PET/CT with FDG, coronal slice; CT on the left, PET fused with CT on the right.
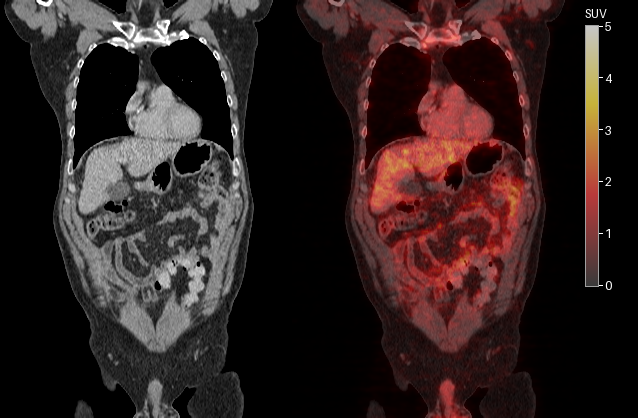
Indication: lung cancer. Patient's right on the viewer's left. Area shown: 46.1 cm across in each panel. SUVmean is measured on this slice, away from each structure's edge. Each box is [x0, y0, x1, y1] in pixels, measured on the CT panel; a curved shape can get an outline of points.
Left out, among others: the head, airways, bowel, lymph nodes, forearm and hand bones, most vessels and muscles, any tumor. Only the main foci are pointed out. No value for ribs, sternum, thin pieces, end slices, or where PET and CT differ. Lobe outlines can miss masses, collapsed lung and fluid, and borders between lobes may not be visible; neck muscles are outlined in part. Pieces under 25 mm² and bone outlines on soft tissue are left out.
The plane lies in the front part of the trunk.
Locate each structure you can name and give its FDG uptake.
Structures:
- Gallbladder: [106, 182, 129, 200]; mean SUV 0.8
- Liver: [78, 139, 181, 213]; mean SUV 2.0
- Lower lobe of the left lung: [209, 131, 231, 156]
- Lower lobe of the right lung: outline 98,133 117,133 117,136 104,138 89,145 81,154 75,166 73,166 75,146
- Middle lobe of the right lung: [74, 96, 130, 145]; mean SUV 0.2
- Upper lobe of the left lung: [151, 37, 229, 138]; mean SUV 0.3
- Upper lobe of the right lung: [77, 45, 138, 102]; mean SUV 0.3
- Stomach with its contents: [140, 141, 211, 194]; mean SUV 0.6
- Heart muscle: [164, 101, 202, 140]; mean SUV 1.1
- Right atrium: [122, 92, 145, 128]; mean SUV 1.1
- Left ventricle: [173, 109, 197, 136]; mean SUV 1.4
- Right ventricle: [136, 90, 175, 140]; mean SUV 1.5
- Aorta: [139, 84, 143, 89]
- Portal or splenic vein: [118, 157, 126, 164]
- Pulmonary artery: [155, 84, 170, 93]; mean SUV 1.4
- Left clavicle: [157, 21, 168, 33]; mean SUV 1.3
- Right clavicle: [113, 22, 134, 38]; mean SUV 1.1
- Right humerus: [37, 0, 51, 5]
- Sternum: [130, 28, 164, 46]
- Right ribs: [108, 37, 120, 46] and [89, 45, 96, 51] and [78, 60, 83, 68] and [73, 77, 78, 87] and [71, 99, 75, 110] and [70, 127, 74, 138] and [68, 161, 72, 175]
- Left ribs: [174, 30, 187, 40] and [198, 37, 205, 44] and [212, 51, 218, 61] and [221, 71, 225, 81] and [226, 96, 231, 106] and [231, 126, 236, 138] and [233, 159, 239, 173]